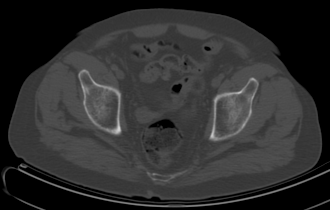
Transverse CT slice, bone window.
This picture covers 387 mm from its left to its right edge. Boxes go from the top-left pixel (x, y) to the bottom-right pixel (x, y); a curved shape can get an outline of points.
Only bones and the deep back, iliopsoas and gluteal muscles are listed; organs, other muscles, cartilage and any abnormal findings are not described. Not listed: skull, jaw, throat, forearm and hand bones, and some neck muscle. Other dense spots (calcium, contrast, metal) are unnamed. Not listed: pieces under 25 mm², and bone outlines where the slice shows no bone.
The slice passes through the pelvis.
On this slice:
Left ilium and acetabulum: (210, 77) to (258, 141)
Right ilium and acetabulum: (78, 69) to (120, 135)
Coccyx or lowest sacrum: (148, 173) to (181, 181)
Left gluteus maximus: (187, 141) to (292, 183)
Right gluteus maximus: (42, 129) to (138, 180)
Left gluteus medius: (255, 88) to (297, 147)
Right gluteus medius: (37, 77) to (67, 129)
Left gluteus minimus: outline (265, 83) (269, 83) (273, 89) (270, 111) (252, 135) (240, 138) (254, 113)
Right gluteus minimus: (62, 73) to (90, 125)
Left iliopsoas: (220, 65) to (265, 90)
Right iliopsoas: (73, 55) to (115, 85)